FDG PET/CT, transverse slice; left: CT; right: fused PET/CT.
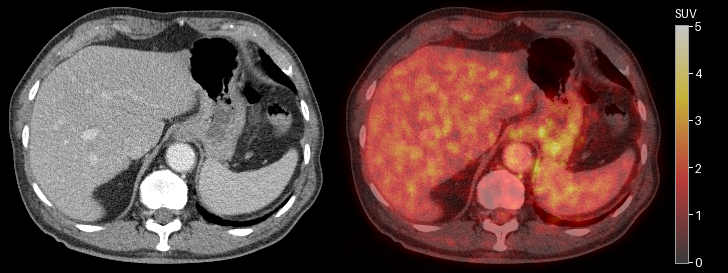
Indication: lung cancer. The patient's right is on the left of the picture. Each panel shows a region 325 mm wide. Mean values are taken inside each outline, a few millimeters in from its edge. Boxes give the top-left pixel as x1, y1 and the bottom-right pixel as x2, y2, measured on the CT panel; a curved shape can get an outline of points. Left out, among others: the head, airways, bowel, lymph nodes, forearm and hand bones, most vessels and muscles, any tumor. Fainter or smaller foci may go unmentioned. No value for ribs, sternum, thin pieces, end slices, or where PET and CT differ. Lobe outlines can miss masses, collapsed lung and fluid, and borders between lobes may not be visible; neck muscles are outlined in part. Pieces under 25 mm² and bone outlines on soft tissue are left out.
Lower chest and upper abdomen.
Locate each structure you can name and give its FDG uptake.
[{"structure": "liver", "location": "x1=30 y1=46 x2=200 y2=220", "uptake": "mean SUV 1.9"}, {"structure": "lower lobe of the left lung", "location": "outline 196,204 223,220 249,221 264,215 268,216 249,225 221,225 207,220"}, {"structure": "upper lobe of the left lung", "location": "outline 261,52 269,56 269,59 288,78 294,88 273,79 264,66"}, {"structure": "spleen", "location": "x1=199 y1=150 x2=297 y2=214", "uptake": "mean SUV 2.1"}, {"structure": "stomach with its contents", "location": "x1=184 y1=36 x2=245 y2=159", "uptake": "mean SUV 1.5; within 1 cm of its outline or inside it: SUV up to 4.3 here"}, {"structure": "aorta", "location": "x1=166 y1=143 x2=195 y2=171", "uptake": "mean SUV 2.2"}, {"structure": "IVC", "location": "x1=124 y1=136 x2=151 y2=159", "uptake": "mean SUV 1.8"}, {"structure": "portal or splenic vein", "location": "x1=81 y1=129 x2=95 y2=140"}, {"structure": "left paraspinal muscles", "location": "x1=170 y1=227 x2=229 y2=251", "uptake": "mean SUV 0.7"}, {"structure": "right paraspinal muscles", "location": "x1=99 y1=224 x2=157 y2=248", "uptake": "mean SUV 0.8"}, {"structure": "vertebra", "location": "x1=141 y1=170 x2=186 y2=209 and x1=147 y1=223 x2=178 y2=249", "uptake": "mean SUV 1.3"}, {"structure": "right ribs", "location": "x1=29 y1=83 x2=38 y2=99 and x1=22 y1=126 x2=28 y2=146 and x1=33 y1=184 x2=51 y2=205 and x1=78 y1=224 x2=102 y2=231"}, {"structure": "left ribs", "location": "x1=284 y1=66 x2=291 y2=74 and x1=301 y1=101 x2=308 y2=120 and x1=304 y1=146 x2=309 y2=163 and x1=276 y1=196 x2=294 y2=216 and x1=229 y1=229 x2=251 y2=234"}]